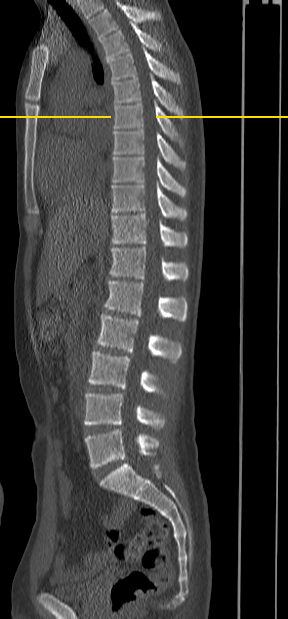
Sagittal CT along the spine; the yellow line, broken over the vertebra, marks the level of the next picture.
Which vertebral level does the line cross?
The slice is at T7.
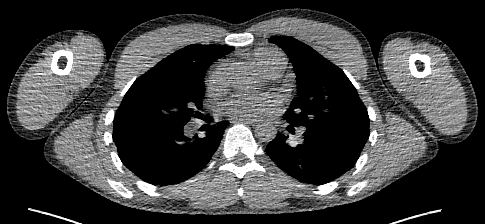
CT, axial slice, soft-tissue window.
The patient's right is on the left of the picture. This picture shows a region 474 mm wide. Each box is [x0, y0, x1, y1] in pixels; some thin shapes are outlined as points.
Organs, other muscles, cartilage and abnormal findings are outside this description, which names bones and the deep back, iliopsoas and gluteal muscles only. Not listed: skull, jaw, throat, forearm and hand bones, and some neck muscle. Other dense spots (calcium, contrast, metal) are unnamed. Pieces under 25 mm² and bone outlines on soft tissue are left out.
The T7 vertebra is at [224, 126, 255, 157] and [219, 163, 263, 177]. Left 3rd rib at [346, 71, 358, 87]. The left 4th rib is at [369, 107, 374, 119]. Left 5th rib: [371, 131, 375, 143]. The left 6th rib is at [356, 154, 366, 170]. Left 7th rib at [317, 183, 337, 194]. Right 3rd rib: [122, 78, 134, 94]. Right 4th rib: [105, 110, 112, 123]. Right 5th rib: [104, 132, 110, 143]. Right 6th rib: [111, 152, 119, 169]. Right 7th rib at [137, 182, 155, 195]. Sternum: [225, 33, 252, 45]. Left humerus at [409, 53, 430, 77]. Right humerus: [51, 50, 72, 75]. Left scapula: [348, 182, 364, 194]. The right scapula is at [109, 181, 131, 197]. Left deep back muscles: [245, 174, 287, 200]. Right deep back muscles: [194, 172, 235, 200].